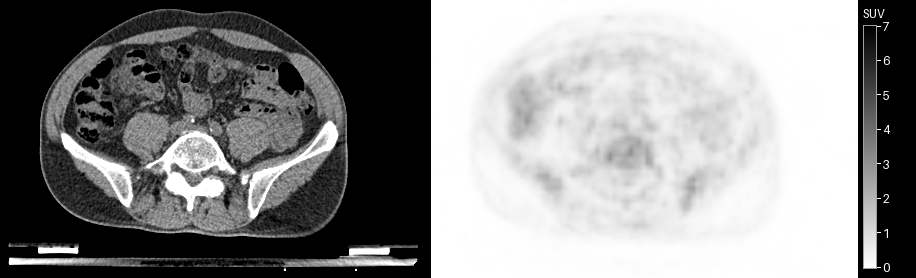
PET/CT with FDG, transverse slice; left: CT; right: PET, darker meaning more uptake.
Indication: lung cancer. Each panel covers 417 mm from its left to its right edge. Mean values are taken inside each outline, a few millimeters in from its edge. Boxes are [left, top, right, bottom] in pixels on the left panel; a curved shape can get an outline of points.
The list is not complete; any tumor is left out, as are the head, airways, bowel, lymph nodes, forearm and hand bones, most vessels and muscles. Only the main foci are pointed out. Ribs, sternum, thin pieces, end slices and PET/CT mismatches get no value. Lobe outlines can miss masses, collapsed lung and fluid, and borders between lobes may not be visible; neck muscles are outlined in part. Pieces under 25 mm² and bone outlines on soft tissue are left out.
Lower abdomen, at the iliac crests.
[{"structure": "left common iliac artery", "location": "[210, 121, 223, 134]"}, {"structure": "right common iliac artery", "location": "[181, 113, 194, 125]"}, {"structure": "left common iliac vein", "location": "[187, 124, 208, 132]"}, {"structure": "right common iliac vein", "location": "[170, 121, 183, 134]"}, {"structure": "left deep back muscles", "location": "[198, 198, 243, 229]", "uptake": "SUVmean 0.7"}, {"structure": "right deep back muscles", "location": "[136, 186, 185, 226]", "uptake": "SUVmean 0.6"}, {"structure": "left gluteus medius", "location": "[266, 153, 326, 206]", "uptake": "SUVmean 0.7"}, {"structure": "right gluteus medius", "location": "outline 73,158 86,162 102,173 111,186 111,195 104,194 81,174 72,165", "uptake": "SUVmean 0.7"}, {"structure": "left psoas", "location": "[226, 118, 266, 157]", "uptake": "SUVmean 0.8"}, {"structure": "left iliacus", "location": "[258, 147, 303, 166]"}, {"structure": "right psoas", "location": "[123, 113, 168, 155]", "uptake": "SUVmean 0.8"}, {"structure": "right iliopsoas", "location": "[99, 153, 111, 158]"}, {"structure": "left ilium", "location": "outline 328,120 333,121 338,132 333,147 280,174 270,184 258,213 251,219 248,194 253,175 301,155 316,140", "uptake": "SUVmean 1.5"}, {"structure": "right ilium", "location": "outline 61,132 88,154 126,169 132,192 129,208 119,200 110,181 100,170 73,156 64,147", "uptake": "SUVmean 1.5"}, {"structure": "sacrum", "location": "[240, 174, 249, 183]"}, {"structure": "vertebra", "location": "[147, 132, 233, 173] and outline 178,175 190,187 200,186 209,180 220,194 196,194 192,208 188,210 187,198 167,188 168,180", "uptake": "SUVmean 1.9"}]